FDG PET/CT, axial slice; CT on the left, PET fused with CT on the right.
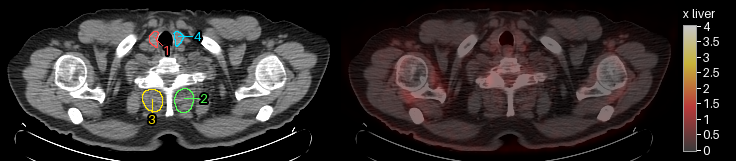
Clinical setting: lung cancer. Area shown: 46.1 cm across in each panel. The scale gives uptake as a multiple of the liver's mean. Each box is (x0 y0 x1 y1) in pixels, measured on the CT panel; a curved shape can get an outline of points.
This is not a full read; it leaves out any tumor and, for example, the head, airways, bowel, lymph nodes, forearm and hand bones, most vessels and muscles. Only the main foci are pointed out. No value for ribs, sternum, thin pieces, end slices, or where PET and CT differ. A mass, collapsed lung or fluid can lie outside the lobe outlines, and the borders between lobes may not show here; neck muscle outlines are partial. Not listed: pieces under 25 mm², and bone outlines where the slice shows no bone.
Lower neck and top of the chest.
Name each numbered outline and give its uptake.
1: right thyroid lobe
2: left deep back muscles
3: right deep back muscles
4: left thyroid lobe
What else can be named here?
Left clavicle: (201 37 220 56)
Right clavicle: (116 36 134 58)
Left humerus: (255 55 286 91)
Right humerus: (55 54 86 92)
Left scapula: (236 81 269 99) and (257 105 273 120)
Right scapula: (70 83 104 101) and (67 108 81 122)
Vertebrae (parts of two levels): (148 58 178 76) and (176 74 195 86) and (139 75 161 87) and (155 81 161 85) and (171 81 176 89) and (165 88 172 115)
Right rib: (135 79 140 82)
Left rib: (194 73 203 80)